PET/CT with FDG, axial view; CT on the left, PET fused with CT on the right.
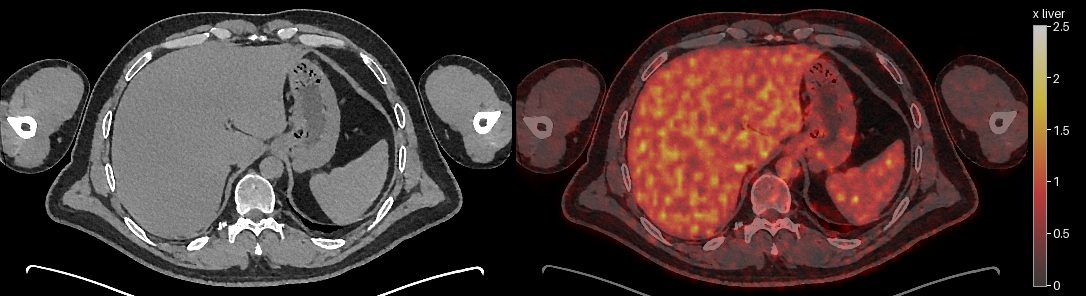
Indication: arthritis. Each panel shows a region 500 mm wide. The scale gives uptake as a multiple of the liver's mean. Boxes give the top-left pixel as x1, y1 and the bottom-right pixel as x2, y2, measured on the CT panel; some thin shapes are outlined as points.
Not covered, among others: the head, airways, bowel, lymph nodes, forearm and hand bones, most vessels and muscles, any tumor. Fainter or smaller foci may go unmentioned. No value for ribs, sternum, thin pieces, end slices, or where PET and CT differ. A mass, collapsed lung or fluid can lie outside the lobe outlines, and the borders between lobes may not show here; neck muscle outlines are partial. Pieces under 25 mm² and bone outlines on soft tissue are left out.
Abdomen.
| Structure | Location | Uptake |
|---|---|---|
| liver | x1=112 y1=43 x2=301 y2=237 | mean uptake on this slice 1.0 times the whole liver's mean |
| left lower lobe | x1=302 y1=220 x2=337 y2=231 | - |
| spleen | x1=310 y1=140 x2=389 y2=223 | mean uptake 0.8 times the liver's |
| stomach | x1=273 y1=55 x2=340 y2=171 | mean uptake 0.5 times the liver's |
| aorta | x1=259 y1=157 x2=283 y2=179 | mean uptake 1.0 times the liver's |
| inferior vena cava | x1=226 y1=151 x2=240 y2=164 | - |
| portal and splenic vein | x1=219 y1=117 x2=226 y2=124 | - |
| left deep back muscles | x1=263 y1=233 x2=317 y2=263 | mean uptake 0.2 times the liver's |
| right deep back muscles | x1=195 y1=233 x2=253 y2=265 | mean uptake 0.2 times the liver's |
| left humerus | x1=474 y1=111 x2=499 y2=134 | mean uptake 0.2 times the liver's |
| right humerus | x1=7 y1=115 x2=36 y2=139 | mean uptake 0.2 times the liver's |
| vertebrae (parts of two levels) | x1=235 y1=174 x2=275 y2=213 and x1=230 y1=218 x2=278 y2=240 and x1=256 y1=247 x2=261 y2=253 | mean uptake 0.6 times the liver's |
| right ribs | x1=124 y1=53 x2=150 y2=80 and x1=103 y1=112 x2=111 y2=138 and x1=106 y1=164 x2=114 y2=191 and x1=126 y1=218 x2=156 y2=246 and x1=219 y1=222 x2=226 y2=228 and x1=187 y1=236 x2=209 y2=249 | - |
| left ribs | x1=365 y1=58 x2=387 y2=85 and x1=395 y1=104 x2=404 y2=128 and x1=398 y1=147 x2=405 y2=172 and x1=366 y1=198 x2=391 y2=231 and x1=310 y1=238 x2=344 y2=248 | - |